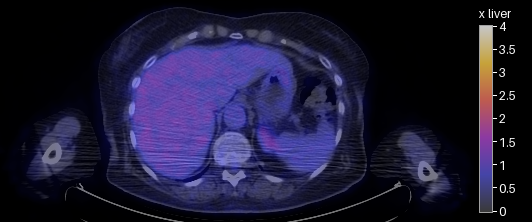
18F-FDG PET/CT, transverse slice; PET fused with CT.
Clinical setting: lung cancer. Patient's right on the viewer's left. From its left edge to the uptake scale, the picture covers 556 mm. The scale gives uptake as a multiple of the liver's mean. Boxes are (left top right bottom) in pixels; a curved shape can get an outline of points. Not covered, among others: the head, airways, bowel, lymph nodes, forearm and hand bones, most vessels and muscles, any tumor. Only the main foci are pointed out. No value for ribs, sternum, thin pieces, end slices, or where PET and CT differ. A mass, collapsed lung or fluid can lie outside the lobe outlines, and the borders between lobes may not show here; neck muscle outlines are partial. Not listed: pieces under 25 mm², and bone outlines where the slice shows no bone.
Abdomen.
| Structure | Location | Uptake |
|---|---|---|
| left adrenal gland | (259 113 262 123) | - |
| left kidney | (258 130 271 151) | - |
| liver | (135 45 290 176) | mean uptake on this slice 1.0 times the whole liver's mean |
| right lower lobe | (186 173 200 180) | - |
| spleen | (273 126 332 172) | mean uptake 0.8 times the liver's |
| stomach | (253 67 296 121) | mean uptake 0.6 times the liver's |
| aorta | (224 104 245 128) | mean uptake 0.8 times the liver's |
| inferior vena cava | (212 102 221 108) | - |
| left deep back muscles | (238 179 288 198) | mean uptake 0.3 times the liver's |
| right deep back muscles | (179 181 230 198) | mean uptake 0.4 times the liver's |
| left humerus | (418 161 436 180) | mean uptake 0.2 times the liver's |
| right humerus | (43 143 61 164) | mean uptake 0.2 times the liver's |
| sternum | (231 33 240 38) | - |
| vertebrae (parts of two levels) | (216 132 246 143) and (214 153 248 164) and (223 171 245 185) | - |
| right ribs | (144 56 155 68) and (132 77 139 87) and (129 103 133 115) and (130 131 135 146) and (143 165 156 179) and (185 180 200 185) | - |
| left ribs | (320 56 330 68) and (335 75 341 85) and (339 101 343 113) and (336 129 341 143) and (311 164 326 177) and (266 176 282 181) | - |